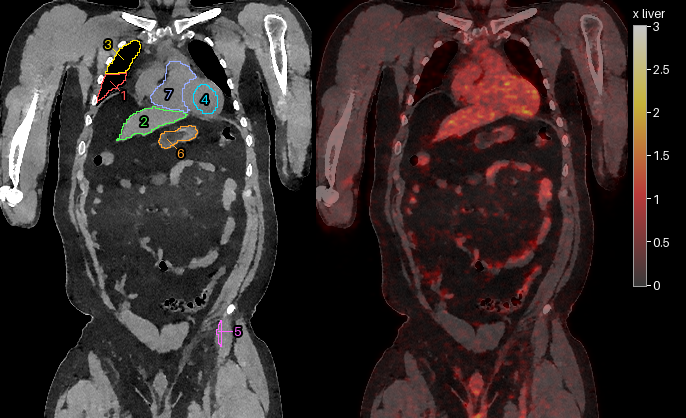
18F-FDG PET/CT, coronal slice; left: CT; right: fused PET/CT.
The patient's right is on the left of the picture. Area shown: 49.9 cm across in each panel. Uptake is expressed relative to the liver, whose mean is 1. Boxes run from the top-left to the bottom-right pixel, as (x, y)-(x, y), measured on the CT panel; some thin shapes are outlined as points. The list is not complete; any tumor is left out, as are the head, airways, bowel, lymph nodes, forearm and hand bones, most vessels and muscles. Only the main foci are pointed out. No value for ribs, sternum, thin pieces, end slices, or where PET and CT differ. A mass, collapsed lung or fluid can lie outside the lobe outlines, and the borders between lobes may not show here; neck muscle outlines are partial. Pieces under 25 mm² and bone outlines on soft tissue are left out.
The plane lies in the front part of the trunk.
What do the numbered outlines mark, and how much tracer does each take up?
1: middle lobe of the right lung, about 0.2 x liver
2: liver, here 1.0 times the whole liver's mean
3: upper lobe of the right lung, about 0.2 x liver
4: left ventricle, about 0.9 x liver
5: left iliopsoas muscle
6: stomach with its contents, about 0.3 x liver
7: right ventricle, about 0.8 x liver
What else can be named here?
Upper lobe of the left lung: (189, 40)-(230, 93); about 0.2 x liver
Heart muscle: (183, 78)-(223, 117); about 1.1 x liver
Right atrium: (136, 70)-(156, 97); about 0.8 x liver
Left iliac bone: (227, 303)-(234, 313)
Left clavicle: outline (216, 6) (220, 8) (219, 13) (212, 17) (196, 20) (183, 28) (181, 32) (175, 30) (175, 20) (193, 18); about 0.3 x liver
Right clavicle: (121, 11)-(154, 30); about 0.5 x liver
Left humerus: (264, 13)-(286, 92); about 0.3 x liver
Right humerus: outline (35, 89) (38, 89) (36, 107) (34, 108) (33, 118) (29, 125) (17, 171) (17, 189) (22, 193) (22, 197) (18, 200) (9, 200) (6, 197) (6, 193) (9, 186) (13, 185) (9, 175) (11, 141) (16, 126) (21, 122) (29, 107); about 0.2 x liver
Sternum: (148, 28)-(170, 42)
Right ribs: (118, 41)-(126, 47) and (107, 58)-(111, 64) and (97, 75)-(103, 83) and (92, 95)-(96, 104) and (86, 115)-(91, 125) and (79, 141)-(84, 154)
Left ribs: (204, 38)-(212, 45) and (219, 60)-(225, 68) and (227, 79)-(231, 88) and (233, 101)-(238, 109) and (240, 118)-(246, 125) and (247, 136)-(251, 144) and (247, 164)-(250, 175)